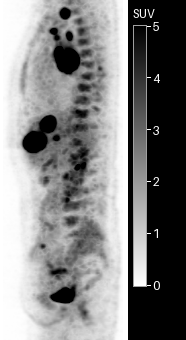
MIP of an FDG PET scan, seen from the left side, shoulders to thighs, in inverted gray scale.
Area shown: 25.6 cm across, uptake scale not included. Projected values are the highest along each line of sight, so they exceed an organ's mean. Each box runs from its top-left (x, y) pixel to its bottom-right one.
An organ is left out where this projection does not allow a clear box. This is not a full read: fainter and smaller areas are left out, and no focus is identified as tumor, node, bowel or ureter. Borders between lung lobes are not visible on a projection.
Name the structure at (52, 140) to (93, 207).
Kidney region, peak over SUV 5, where the scale ends.
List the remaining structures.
Urinary bladder: (42, 284) to (76, 304); peak over SUV 5, where the scale ends
Increased uptake at the level of the chest covers (47, 26) to (83, 76) (peak over SUV 5, where the scale ends). A focus of increased uptake lies at the level of the lower neck or upper chest, at (57, 6) to (73, 19); peak over SUV 5, where the scale ends.
Further increased uptake at (49, 267) to (66, 276) and (63, 197) to (70, 203) (brightest of these: peak over SUV 5, where the scale ends) lies outside the named organs, though on this projection it may overlap them. There is also increased uptake at (21, 115) to (56, 153) on this projection (peak over SUV 5, where the scale ends).